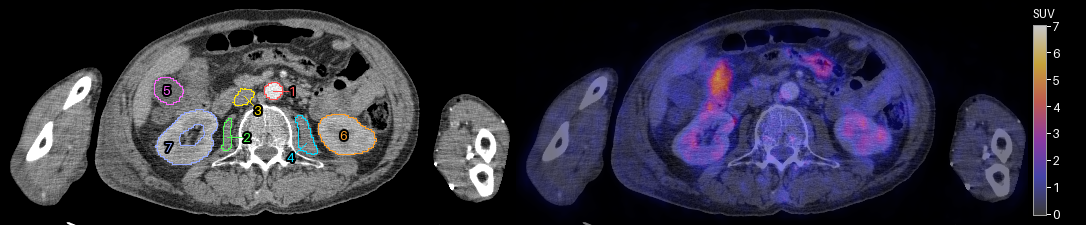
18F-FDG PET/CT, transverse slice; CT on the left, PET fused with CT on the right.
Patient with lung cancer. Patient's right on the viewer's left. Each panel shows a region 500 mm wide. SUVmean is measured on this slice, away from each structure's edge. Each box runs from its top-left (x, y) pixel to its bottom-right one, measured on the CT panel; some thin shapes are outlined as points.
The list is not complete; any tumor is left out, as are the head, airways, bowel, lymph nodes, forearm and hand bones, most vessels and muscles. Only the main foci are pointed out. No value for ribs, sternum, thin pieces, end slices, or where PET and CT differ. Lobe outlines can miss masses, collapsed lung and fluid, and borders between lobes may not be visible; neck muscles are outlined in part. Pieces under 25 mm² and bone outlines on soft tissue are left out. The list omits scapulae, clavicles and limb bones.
The slice passes through the abdomen.
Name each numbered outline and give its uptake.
1: aorta, SUVmean 1.4
2: right psoas
3: inferior vena cava, SUVmean 0.9
4: left psoas, SUVmean 0.5
5: gallbladder, SUVmean 1.1
6: left kidney, SUVmean 2.1
7: right kidney, SUVmean 1.9
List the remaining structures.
Liver: outline (172, 46) (188, 46) (188, 61) (179, 70) (154, 80) (150, 111) (145, 122) (137, 127) (132, 114) (135, 91) (144, 74); SUVmean 1.2
Pancreas: (235, 77) to (245, 84)
Left deep back muscles: (272, 168) to (340, 204); SUVmean 0.6
Right deep back muscles: (189, 169) to (259, 205); SUVmean 0.6
Vertebra: (212, 105) to (322, 168); SUVmean 1.2
There is increased uptake outside the named organs at (196, 69) to (211, 92) (peak SUV 5.1 in this picture).